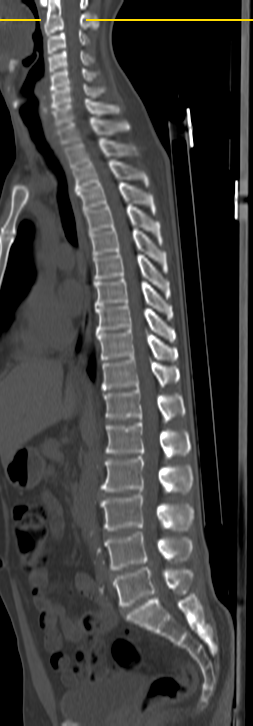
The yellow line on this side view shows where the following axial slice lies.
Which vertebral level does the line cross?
Level: C2.
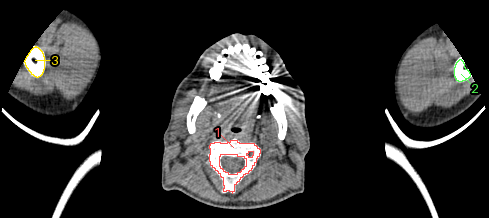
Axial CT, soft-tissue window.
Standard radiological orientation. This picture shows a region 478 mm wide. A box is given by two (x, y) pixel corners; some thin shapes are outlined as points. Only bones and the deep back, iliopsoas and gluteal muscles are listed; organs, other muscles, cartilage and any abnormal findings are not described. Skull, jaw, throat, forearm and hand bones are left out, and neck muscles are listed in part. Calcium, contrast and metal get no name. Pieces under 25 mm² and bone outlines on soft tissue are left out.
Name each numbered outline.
1: C2 vertebra
2: left humerus
3: right humerus